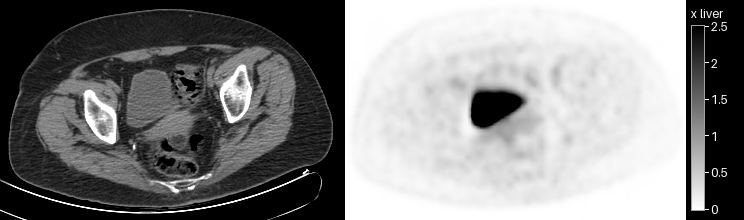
[18F]FDG PET/CT, axial slice; CT on the left, PET in inverted gray scale on the right.
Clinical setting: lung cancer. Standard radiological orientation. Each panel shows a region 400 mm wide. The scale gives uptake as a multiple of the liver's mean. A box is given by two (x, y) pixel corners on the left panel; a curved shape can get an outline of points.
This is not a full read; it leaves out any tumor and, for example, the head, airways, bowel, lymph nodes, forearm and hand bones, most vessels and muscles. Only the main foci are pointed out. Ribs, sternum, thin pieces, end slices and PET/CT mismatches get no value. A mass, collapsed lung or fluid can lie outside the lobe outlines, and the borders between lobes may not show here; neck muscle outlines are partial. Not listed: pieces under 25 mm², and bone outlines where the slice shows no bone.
The slice passes through the pelvis.
Urinary bladder (128, 70)-(167, 122): peak above 2.5 times the liver's mean, the top of the scale. The left external iliac artery is at (207, 66)-(214, 74). The right external iliac or femoral artery is at (106, 80)-(114, 86). Left external iliac vein: (206, 75)-(213, 87). The right external iliac vein is at (113, 85)-(120, 93). The left gluteus maximus is at outline (288, 111) (290, 126) (279, 142) (233, 173) (224, 177) (218, 175) (219, 162) (253, 130) (270, 117), mean uptake 0.2 times the liver's. The right gluteus maximus is at (51, 147)-(156, 189), mean uptake 0.3 times the liver's. Left gluteus medius, (253, 65)-(291, 119), mean uptake 0.2 times the liver's. The right gluteus medius is at (38, 106)-(76, 146), mean uptake 0.2 times the liver's. The left gluteus minimus is at (246, 64)-(268, 116), mean uptake 0.2 times the liver's. Right gluteus minimus, outline (62, 99) (70, 101) (77, 115) (95, 138) (84, 135) (67, 119) (59, 105), mean uptake 0.3 times the liver's. The left iliopsoas is at outline (247, 49) (251, 49) (257, 59) (251, 63) (240, 64) (225, 81) (217, 84) (214, 79) (216, 70), mean uptake 0.3 times the liver's. Right iliopsoas, (66, 81)-(114, 106), mean uptake 0.3 times the liver's. Left ilium and acetabulum (220, 65)-(250, 122): mean uptake 0.3 times the liver's. The right ilium is at (84, 90)-(115, 143), mean uptake 0.4 times the liver's. Sacrum: outline (207, 174) (210, 174) (210, 176) (198, 180) (192, 188) (188, 188) (182, 182) (176, 192) (164, 184) (151, 183) (151, 181) (174, 182) (197, 179).
Increased uptake in or close to the urinary bladder lies at (126, 91)-(177, 127); peak above 2.5 times the liver's mean, the top of the scale.